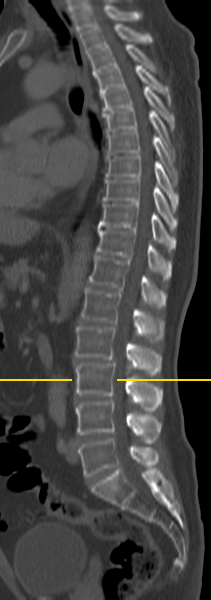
Sagittal CT along the spine; the yellow line, broken over the vertebra, marks the level of the next picture.
The line runs through the body of L3.
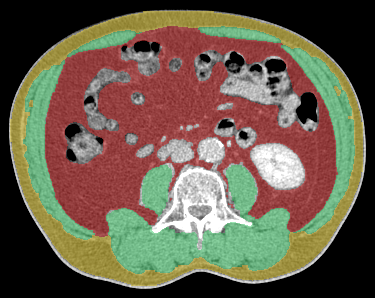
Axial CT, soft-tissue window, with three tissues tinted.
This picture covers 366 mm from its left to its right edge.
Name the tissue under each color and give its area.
Red: visceral fat, 285 cm²
Green: skeletal muscle, 177 cm²
Yellow: subcutaneous fat, 127 cm²